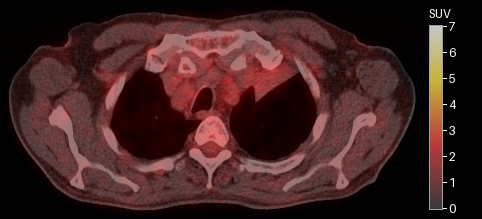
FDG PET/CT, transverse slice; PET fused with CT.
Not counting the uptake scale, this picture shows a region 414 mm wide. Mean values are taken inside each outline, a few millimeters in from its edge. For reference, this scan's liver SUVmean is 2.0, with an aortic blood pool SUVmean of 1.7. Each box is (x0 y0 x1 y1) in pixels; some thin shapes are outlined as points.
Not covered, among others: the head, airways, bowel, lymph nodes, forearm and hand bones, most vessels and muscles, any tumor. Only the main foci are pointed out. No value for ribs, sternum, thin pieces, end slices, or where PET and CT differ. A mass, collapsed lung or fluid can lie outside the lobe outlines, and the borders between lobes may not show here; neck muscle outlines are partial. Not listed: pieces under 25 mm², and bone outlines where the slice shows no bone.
The slice passes through the chest.
| Structure | Location | Uptake |
|---|---|---|
| left upper lobe | (231 76 313 158) | SUVmean 0.4, well below the liver |
| right upper lobe | (112 73 198 156) | SUVmean 0.6, well below the liver |
| left thyroid lobe | (210 72 217 82) | - |
| right thyroid lobe | (196 72 209 87) | - |
| left deep back muscles | (216 163 248 187) | SUVmean 0.9 |
| right deep back muscles | (172 162 205 185) | SUVmean 0.8 |
| left clavicle | (231 52 245 69) | - |
| right clavicle | (178 55 195 73) | SUVmean 1.6 |
| left scapula | outline 368,112 375,116 374,123 357,131 342,160 342,173 347,180 345,186 337,187 338,175 334,171 337,168 331,166 318,168 305,182 301,180 284,188 289,181 309,170 314,161 323,157 328,159 327,163 331,161 346,144 354,119 | SUVmean 1.1 |
| right scapula | outline 57,107 61,107 70,118 79,151 90,162 105,164 114,175 131,182 135,189 114,178 106,180 101,168 91,169 89,166 81,171 82,188 71,183 77,163 66,133 49,121 49,115 | SUVmean 1.1 |
| sternum | (184 30 242 57) | - |
| vertebrae (parts of two levels) | (196 116 227 145) and outline 192,149 198,149 208,159 218,156 222,151 227,151 230,156 223,159 211,171 209,181 208,170 189,153 and (177 160 184 167) | SUVmean 1.9 |
| right ribs | (145 45 165 72) and (106 77 124 108) and (103 129 118 153) and (140 155 179 170) | - |
| left ribs | (254 35 281 68) and (297 62 319 96) and (313 116 325 142) and (242 156 302 173) | - |